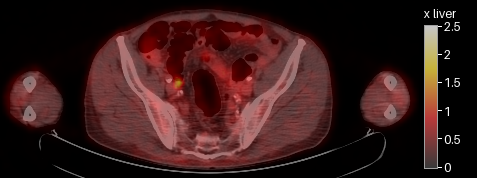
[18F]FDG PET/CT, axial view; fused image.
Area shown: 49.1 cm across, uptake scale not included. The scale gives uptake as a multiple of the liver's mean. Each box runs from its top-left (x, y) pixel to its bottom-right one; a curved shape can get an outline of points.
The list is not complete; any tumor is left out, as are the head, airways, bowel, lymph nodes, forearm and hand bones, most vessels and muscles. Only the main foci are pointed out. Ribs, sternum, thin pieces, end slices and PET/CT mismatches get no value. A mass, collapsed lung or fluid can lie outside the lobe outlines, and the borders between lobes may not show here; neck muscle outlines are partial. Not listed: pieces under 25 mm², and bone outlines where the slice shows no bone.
Pelvis.
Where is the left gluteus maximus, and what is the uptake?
Outline (311, 117) (315, 121) (314, 127) (306, 136) (260, 156) (247, 157) (271, 133); mean uptake 0.3 times the liver's.
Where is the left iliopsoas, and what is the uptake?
Outline (291, 42) (294, 50) (275, 82) (266, 91) (256, 93) (252, 83) (257, 72) (272, 63); mean uptake 0.3 times the liver's.
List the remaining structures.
Left iliac vein: (241, 84) to (251, 94)
Right gluteus maximus: outline (103, 116) (110, 116) (140, 132) (168, 150) (174, 158) (161, 159) (134, 144) (115, 138) (104, 129) (101, 123); mean uptake 0.3 times the liver's
Sacrum: (167, 105) to (248, 158); mean uptake 0.4 times the liver's
Left gluteus medius: outline (315, 55) (322, 60) (325, 70) (325, 89) (320, 107) (311, 115) (267, 129) (267, 125) (281, 108) (308, 83); mean uptake 0.3 times the liver's
Right gluteus minimus: outline (113, 45) (117, 49) (123, 78) (140, 100) (141, 107) (128, 98) (114, 81) (109, 64) (109, 53); mean uptake 0.3 times the liver's
Left gluteus minimus: outline (306, 48) (314, 55) (305, 84) (290, 99) (278, 103) (279, 97) (296, 77) (300, 54); mean uptake 0.3 times the liver's
Right gluteus medius: outline (102, 53) (107, 55) (107, 68) (114, 87) (149, 121) (151, 130) (141, 129) (119, 116) (101, 111) (97, 106) (93, 95) (92, 76) (95, 61); mean uptake 0.4 times the liver's
Right iliac vein: (166, 84) to (176, 93)
Right iliopsoas: (131, 50) to (163, 94); mean uptake 0.3 times the liver's
Right iliac artery: (165, 75) to (171, 82)
Left iliac artery: (246, 77) to (251, 83)
Left ilium: outline (299, 39) (304, 44) (293, 80) (273, 102) (257, 134) (243, 147) (244, 125) (249, 106) (278, 81); mean uptake 0.5 times the liver's
Right ilium: outline (118, 37) (123, 38) (140, 82) (166, 106) (172, 121) (172, 140) (168, 147) (156, 132) (144, 102) (126, 80); mean uptake 0.5 times the liver's